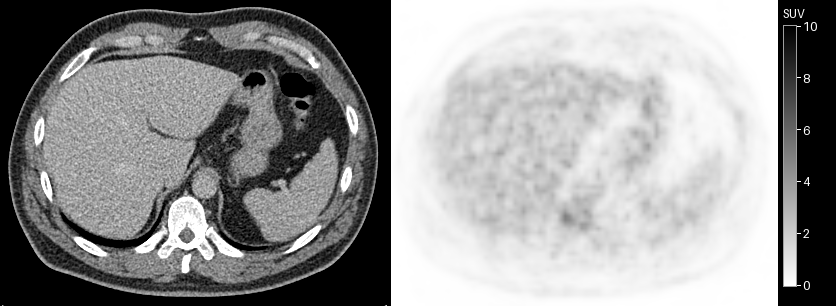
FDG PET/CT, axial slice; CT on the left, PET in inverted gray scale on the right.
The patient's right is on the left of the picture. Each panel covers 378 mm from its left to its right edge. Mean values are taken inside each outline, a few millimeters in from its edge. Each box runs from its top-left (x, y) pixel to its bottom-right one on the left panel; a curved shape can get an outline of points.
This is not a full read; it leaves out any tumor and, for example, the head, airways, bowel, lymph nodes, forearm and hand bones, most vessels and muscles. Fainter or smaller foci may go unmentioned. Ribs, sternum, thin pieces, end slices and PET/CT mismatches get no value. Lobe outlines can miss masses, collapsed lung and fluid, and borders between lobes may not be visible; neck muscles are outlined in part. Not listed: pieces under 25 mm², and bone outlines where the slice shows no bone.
Level of the lung bases and upper abdomen.
On this slice:
- Liver: (43, 56) to (239, 238); SUVmean about 2.0
- Left lower lobe: (228, 240) to (250, 249)
- Right lower lobe: outline (68, 222) (93, 236) (124, 242) (149, 233) (157, 222) (147, 238) (135, 246) (105, 246) (91, 241)
- Spleen: (243, 139) to (336, 241); SUVmean about 1.7, similar to the liver
- Stomach: (228, 70) to (283, 181); SUVmean about 2.2, similar to the liver
- Aorta: (191, 174) to (216, 198); SUVmean about 1.9, similar to the liver
- Inferior vena cava: (159, 163) to (172, 178)
- Left deep back muscles: (191, 254) to (246, 278); SUVmean about 0.7
- Right deep back muscles: (125, 253) to (179, 276); SUVmean about 0.7
- Vertebrae (parts of two levels): (157, 197) to (213, 259) and (182, 254) to (190, 272); SUVmean about 2.8
- Right ribs: (60, 48) to (92, 81) and (34, 119) to (42, 145) and (42, 173) to (52, 201) and (136, 227) to (167, 252) and (76, 237) to (105, 255)
- Left ribs: (347, 106) to (356, 135) and (340, 168) to (350, 192) and (284, 227) to (319, 253) and outline (210, 227) (225, 243) (241, 255) (228, 255) (220, 252) (206, 235)